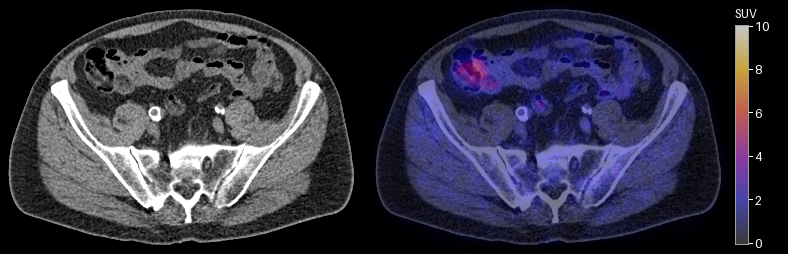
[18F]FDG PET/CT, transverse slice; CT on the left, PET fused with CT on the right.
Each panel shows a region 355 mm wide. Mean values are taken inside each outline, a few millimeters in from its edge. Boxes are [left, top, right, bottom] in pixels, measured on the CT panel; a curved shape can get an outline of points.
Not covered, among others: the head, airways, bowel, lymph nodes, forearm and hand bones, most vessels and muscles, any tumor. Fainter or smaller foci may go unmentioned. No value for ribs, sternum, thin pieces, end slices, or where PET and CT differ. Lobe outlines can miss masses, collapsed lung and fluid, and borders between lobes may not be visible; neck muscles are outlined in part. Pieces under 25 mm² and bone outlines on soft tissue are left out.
The slice passes through the pelvis.
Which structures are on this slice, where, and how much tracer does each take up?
| Structure | Location | Uptake |
|---|---|---|
| left iliac artery | [215, 105, 223, 113] | - |
| right iliac artery | [149, 106, 160, 120] | - |
| left iliac vein | [212, 117, 223, 131] | - |
| right iliac vein | [147, 123, 157, 133] | - |
| left paraspinal muscles | [195, 203, 216, 222] | mean SUV 0.7 |
| right paraspinal muscles | [158, 203, 182, 225] | mean SUV 0.8 |
| left gluteus maximus | [231, 175, 308, 222] | mean SUV 1.2 |
| right gluteus maximus | outline 41,166 48,166 69,182 89,191 136,206 145,215 145,222 142,225 124,224 61,201 44,182 | mean SUV 1.1 |
| left gluteus medius | outline 320,103 327,112 327,120 316,154 297,170 270,184 255,187 258,172 303,131 | mean SUV 1.3 |
| right gluteus medius | outline 41,109 53,115 60,133 78,154 113,175 117,182 114,190 94,187 44,161 38,148 | mean SUV 1.3 |
| right gluteus minimus | outline 52,100 60,106 80,139 96,154 97,161 64,136 55,119 | mean SUV 1.7 |
| left iliopsoas muscle | [226, 91, 299, 144] | mean SUV 0.9 |
| right iliopsoas muscle | [75, 97, 146, 145] | mean SUV 0.9 |
| left iliac bone | outline 308,80 316,83 319,91 302,122 268,155 236,201 218,207 218,195 240,161 241,148 268,145 289,127 297,111 301,89 | mean SUV 1.6 |
| right iliac bone | outline 61,80 66,80 69,96 95,137 107,146 130,148 156,205 144,207 138,202 103,158 77,133 60,100 52,93 52,85 | mean SUV 1.3 |
| sacrum | [132, 145, 240, 221] | mean SUV 1.4 |
There is also increased uptake at [94, 60, 116, 78] (SUV up to 5.0 here), outside the named organs.